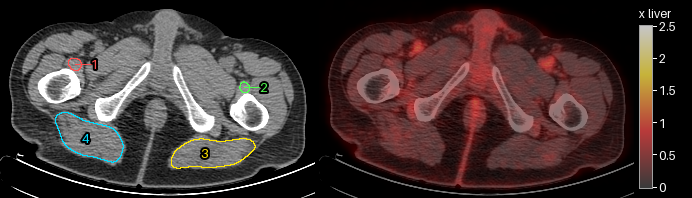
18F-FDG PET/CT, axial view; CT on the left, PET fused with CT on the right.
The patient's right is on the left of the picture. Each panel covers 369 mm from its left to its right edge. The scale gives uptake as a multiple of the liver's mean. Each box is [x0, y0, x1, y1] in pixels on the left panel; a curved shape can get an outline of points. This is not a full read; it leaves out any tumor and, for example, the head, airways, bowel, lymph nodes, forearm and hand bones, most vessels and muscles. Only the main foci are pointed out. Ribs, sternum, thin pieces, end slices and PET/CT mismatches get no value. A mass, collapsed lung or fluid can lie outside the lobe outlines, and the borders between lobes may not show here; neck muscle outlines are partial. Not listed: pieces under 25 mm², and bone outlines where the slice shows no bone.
Pelvis.
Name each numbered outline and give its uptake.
1: right iliopsoas
2: left iliopsoas
3: left gluteus maximus, mean uptake 0.3 times the liver's
4: right gluteus maximus, mean uptake 0.3 times the liver's
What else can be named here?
Left inferior pubic (ischiopubic) ramus and ischium: outline 174,66 180,71 194,101 213,117 213,124 208,130 200,132 192,126 182,95 173,79; mean uptake 0.2 times the liver's
Right inferior pubic (ischiopubic) ramus and ischium: outline 146,63 150,64 147,74 126,95 114,117 109,121 100,120 95,110 96,101 122,90; mean uptake 0.3 times the liver's
Left femur: [231, 93, 268, 130]; mean uptake 0.2 times the liver's
Right femur: [37, 69, 79, 103]; mean uptake 0.2 times the liver's